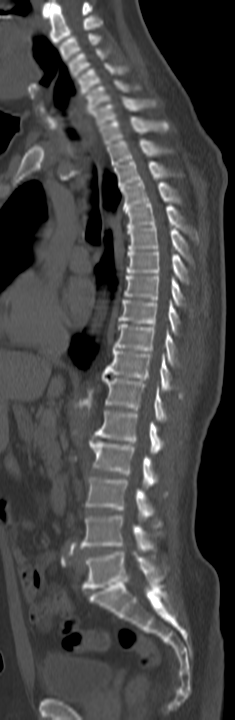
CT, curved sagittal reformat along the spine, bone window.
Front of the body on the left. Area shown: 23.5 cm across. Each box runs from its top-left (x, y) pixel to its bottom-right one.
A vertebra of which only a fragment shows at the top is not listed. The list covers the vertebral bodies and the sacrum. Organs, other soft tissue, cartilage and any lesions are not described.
C1 at (42, 3) to (49, 17) (anterior arch). The C2 vertebra is at (50, 0) to (69, 41) (only partly shown). C3 at (59, 39) to (77, 57). C4: (69, 55) to (86, 72). The C5 vertebra is at (79, 71) to (97, 90). The C6 vertebra is at (87, 89) to (105, 105). C7 at (95, 108) to (113, 122). The T1 vertebra is at (100, 123) to (119, 141). T2 at (108, 142) to (128, 162). The T3 vertebra is at (116, 164) to (137, 184). T4: (123, 184) to (146, 205). T5 at (126, 206) to (153, 227). T6 at (131, 228) to (157, 248). T7: (129, 252) to (158, 272). T8: (128, 277) to (158, 298). T9 at (123, 303) to (157, 323). T10: (118, 327) to (153, 350). T11: (108, 351) to (149, 378). T12: (108, 381) to (141, 407). L1 at (101, 414) to (136, 440). The L2 vertebra is at (94, 441) to (132, 472). L3 at (87, 477) to (125, 509). L4: (84, 516) to (122, 545). The L5 vertebra is at (89, 552) to (125, 587). The sacrum and coccyx are at (90, 579) to (189, 710).